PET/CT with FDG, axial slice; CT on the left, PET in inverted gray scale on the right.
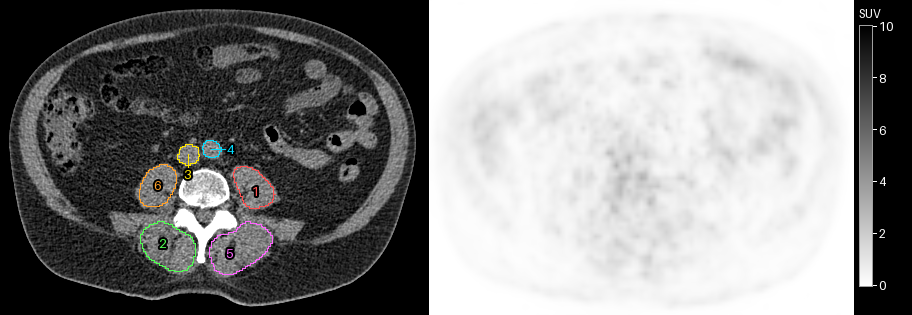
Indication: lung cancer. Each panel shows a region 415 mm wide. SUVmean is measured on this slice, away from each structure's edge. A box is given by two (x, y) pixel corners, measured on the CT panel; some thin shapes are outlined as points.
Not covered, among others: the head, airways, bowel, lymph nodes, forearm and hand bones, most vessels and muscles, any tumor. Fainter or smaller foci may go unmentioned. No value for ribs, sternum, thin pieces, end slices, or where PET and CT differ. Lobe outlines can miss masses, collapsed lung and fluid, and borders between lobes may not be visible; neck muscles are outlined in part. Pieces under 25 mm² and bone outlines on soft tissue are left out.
Abdominal level.
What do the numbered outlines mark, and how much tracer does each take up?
1: left psoas, SUVmean 0.9
2: right deep back muscles, SUVmean 0.9
3: inferior vena cava, SUVmean 1.6
4: aorta
5: left deep back muscles, SUVmean 0.9
6: right psoas, SUVmean 0.8
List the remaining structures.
Vertebrae (parts of two levels): (179, 169)-(228, 206) and (174, 209)-(184, 220) and (217, 210)-(236, 226) and outline (186, 214) (192, 215) (202, 229) (210, 226) (217, 215) (232, 224) (228, 230) (224, 226) (217, 228) (205, 241) (202, 262) (197, 259) (199, 238) (187, 226) (177, 225); SUVmean 1.8